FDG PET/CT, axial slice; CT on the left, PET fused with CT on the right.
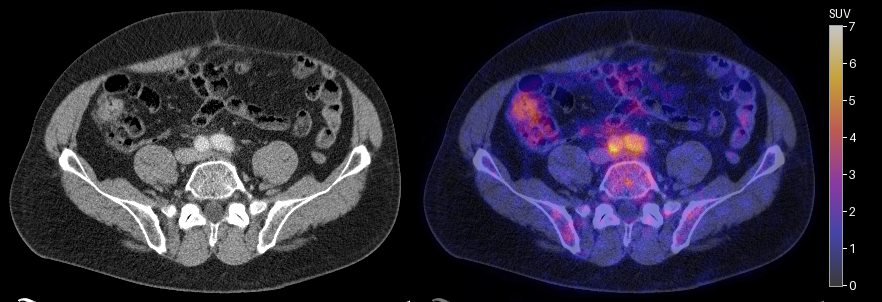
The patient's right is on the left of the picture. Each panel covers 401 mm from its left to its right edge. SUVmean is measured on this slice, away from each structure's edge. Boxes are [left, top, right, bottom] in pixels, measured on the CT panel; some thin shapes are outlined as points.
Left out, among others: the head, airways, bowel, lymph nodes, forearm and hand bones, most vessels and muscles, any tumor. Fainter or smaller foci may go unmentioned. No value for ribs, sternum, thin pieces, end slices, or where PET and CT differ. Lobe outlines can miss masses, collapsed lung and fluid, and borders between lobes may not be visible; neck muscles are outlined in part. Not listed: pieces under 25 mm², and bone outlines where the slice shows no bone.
The slice passes through the pelvis.
Left iliac artery at [212, 134, 234, 151]. Right common iliac artery [194, 139, 209, 151]: overlapped by the focus. Left common iliac vein: [199, 152, 226, 159]. Left deep back muscles [220, 229, 254, 262]: SUVmean about 1.2. Right deep back muscles, [170, 228, 206, 262], SUVmean about 1.1. Right gluteus maximus: [121, 242, 142, 251]. Left gluteus medius outline 354,174 363,175 363,187 353,207 300,235 289,238 281,235 292,215 330,194: SUVmean about 0.9. Right gluteus medius, outline 61,172 74,175 95,194 123,209 139,226 139,238 133,238 122,228 101,221 78,207 61,184, SUVmean about 0.8. Left psoas [252, 142, 296, 184]: SUVmean about 1.1. Left iliacus, outline 344,159 334,178 323,187 289,198 281,198 278,194 304,177 320,179, SUVmean about 1.0. The right psoas is at [137, 146, 176, 184], SUVmean about 1.1. Right iliacus [101, 180, 145, 199]: SUVmean about 1.0. The left ilium is at outline 358,145 365,146 370,162 341,179 330,190 295,208 280,226 274,244 260,253 257,250 258,236 275,203 302,199 326,188 343,170 352,149, SUVmean about 1.9. Right ilium outline 64,148 76,154 86,173 98,185 121,199 151,208 165,239 163,253 147,244 143,229 125,207 104,196 76,173 63,168 60,155: SUVmean about 2.0. Sacrum: [249, 200, 266, 214] and [161, 205, 176, 216] and [181, 206, 189, 213] and [238, 205, 245, 211]. Vertebra [186, 162, 243, 199] and [184, 211, 205, 227] and [229, 212, 243, 225] and [210, 223, 217, 244]: SUVmean about 2.6.
There is a focus of increased uptake at the edge of the right common iliac artery (peak SUV 5.8 in this picture), at [195, 143, 204, 152]. There is a focus of increased uptake at the edge of the left iliac artery (peak SUV 5.2 in this picture), at [209, 137, 226, 153].